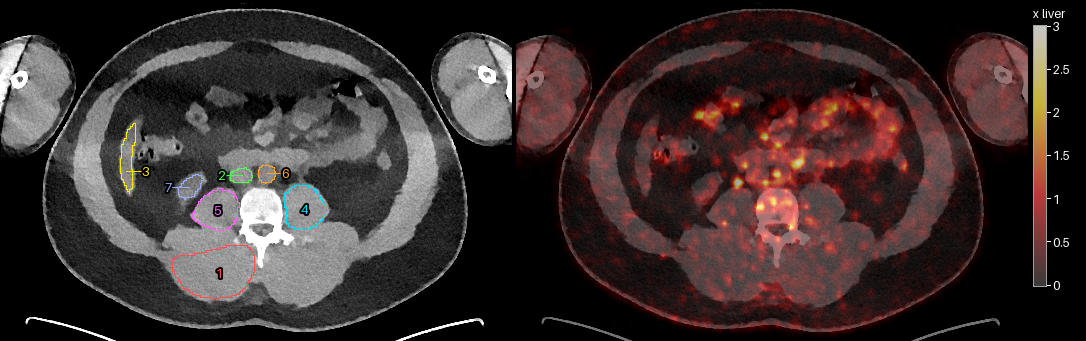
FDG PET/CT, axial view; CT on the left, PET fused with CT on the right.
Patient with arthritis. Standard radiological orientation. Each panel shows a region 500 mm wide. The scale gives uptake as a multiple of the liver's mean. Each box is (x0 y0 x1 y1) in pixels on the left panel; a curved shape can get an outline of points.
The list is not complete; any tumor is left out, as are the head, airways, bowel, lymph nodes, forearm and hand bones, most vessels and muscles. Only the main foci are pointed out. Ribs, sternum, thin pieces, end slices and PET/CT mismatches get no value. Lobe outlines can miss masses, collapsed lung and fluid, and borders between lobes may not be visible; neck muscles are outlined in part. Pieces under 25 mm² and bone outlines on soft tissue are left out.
The slice passes through the abdomen.
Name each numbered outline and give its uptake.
1: right deep back muscles, mean uptake 0.3 times the liver's
2: inferior vena cava, mean uptake 0.8 times the liver's
3: liver
4: left psoas, mean uptake 0.3 times the liver's
5: right psoas, mean uptake 0.3 times the liver's
6: aorta, mean uptake 1.1 times the liver's
7: right kidney
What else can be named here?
Left deep back muscles: (264 244 344 303); mean uptake 0.3 times the liver's
Vertebra: (239 189 287 271); mean uptake 0.9 times the liver's
There is increased uptake outside the named organs at (180 112 185 117) (peak uptake 2.7 times the liver's mean). Uptake is also increased at (218 179 226 187) (peak above 3 times the liver's mean, the top of the scale).